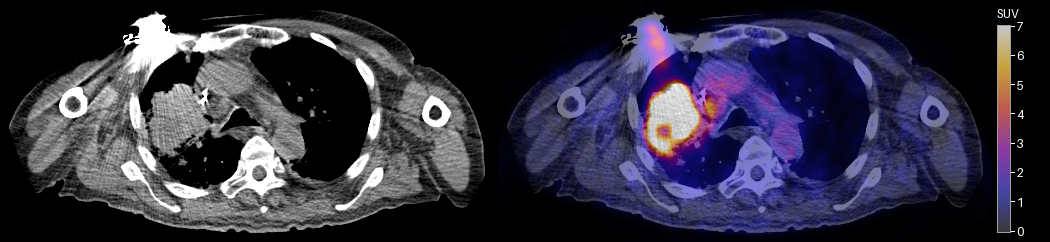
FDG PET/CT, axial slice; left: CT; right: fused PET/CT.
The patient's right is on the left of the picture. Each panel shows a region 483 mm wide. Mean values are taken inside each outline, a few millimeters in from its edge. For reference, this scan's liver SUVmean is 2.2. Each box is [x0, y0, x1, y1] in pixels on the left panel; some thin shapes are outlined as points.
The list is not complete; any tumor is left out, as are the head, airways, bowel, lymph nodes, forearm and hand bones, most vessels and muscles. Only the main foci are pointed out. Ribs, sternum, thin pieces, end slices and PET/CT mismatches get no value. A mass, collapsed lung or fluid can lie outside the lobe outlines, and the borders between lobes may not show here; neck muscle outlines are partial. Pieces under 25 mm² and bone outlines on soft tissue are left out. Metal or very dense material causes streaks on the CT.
Thoracic level.
[{"structure": "left lower lobe", "location": "[291, 132, 365, 180]", "uptake": "SUVmean 0.7, well below the liver"}, {"structure": "left upper lobe", "location": "[252, 40, 368, 142]", "uptake": "SUVmean 0.6, well below the liver"}, {"structure": "right upper lobe", "location": "[155, 127, 240, 186] and outline 178,54 182,54 188,64 192,55 202,55 191,89 179,79 169,82 150,100 147,123 140,103 144,87 161,64", "uptake": "SUVmean 1.1 outside the focus, below the liver"}, {"structure": "aorta", "location": "[274, 124, 303, 159] and [212, 64, 251, 93]", "uptake": "SUVmean 2.0, similar to the liver"}, {"structure": "pulmonary artery", "location": "[277, 110, 288, 117]"}, {"structure": "left deep back muscles", "location": "[268, 189, 296, 210]", "uptake": "SUVmean 0.9"}, {"structure": "right deep back muscles", "location": "[226, 189, 257, 210]", "uptake": "SUVmean 0.8"}, {"structure": "left humerus", "location": "[422, 96, 450, 127]", "uptake": "SUVmean 0.8"}, {"structure": "right humerus", "location": "[59, 87, 86, 117]", "uptake": "SUVmean 0.7"}, {"structure": "left scapula", "location": "outline 377,167 382,171 379,182 367,190 364,189 365,195 360,201 355,200 348,207 338,209 337,205 344,205 355,198 357,190 363,188"}, {"structure": "right scapula", "location": "outline 128,161 132,161 137,166 159,200 179,209 173,211 162,205 142,181 131,180 122,169 122,165", "uptake": "SUVmean 1.0"}, {"structure": "sternum", "location": "[213, 24, 274, 48]"}, {"structure": "vertebrae (parts of two levels)", "location": "[243, 137, 272, 159] and outline 271,152 271,171 285,181 285,185 272,186 262,194 250,186 244,186 231,197 224,194 234,181 246,174 246,161 263,160 270,157", "uptake": "SUVmean 1.2"}, {"structure": "right ribs", "location": "[152, 49, 173, 69] and [131, 98, 139, 128] and [140, 147, 154, 170] and [220, 161, 243, 191] and [166, 183, 208, 197]"}, {"structure": "left ribs", "location": "[311, 34, 334, 48] and [357, 60, 373, 88] and [368, 114, 379, 139] and [348, 155, 367, 179] and [276, 159, 283, 172]"}]
Increased uptake in the chest, right of the midline, next to the right upper lobe covers [145, 79, 227, 159] (peak above SUV 7, the top of the scale). A focus of increased uptake lies in the chest, right of the midline, next to a right rib, at [150, 26, 166, 54]; peak SUV 4.0 in this picture. Focal uptake at the edge of the right upper lobe, at [158, 58, 169, 68]: peak SUV 4.0 in this picture.